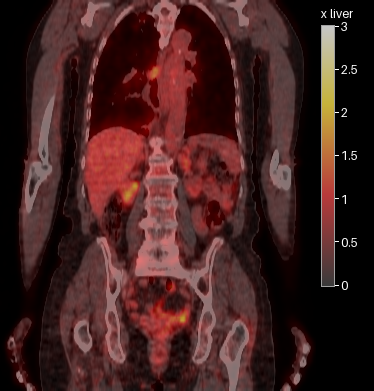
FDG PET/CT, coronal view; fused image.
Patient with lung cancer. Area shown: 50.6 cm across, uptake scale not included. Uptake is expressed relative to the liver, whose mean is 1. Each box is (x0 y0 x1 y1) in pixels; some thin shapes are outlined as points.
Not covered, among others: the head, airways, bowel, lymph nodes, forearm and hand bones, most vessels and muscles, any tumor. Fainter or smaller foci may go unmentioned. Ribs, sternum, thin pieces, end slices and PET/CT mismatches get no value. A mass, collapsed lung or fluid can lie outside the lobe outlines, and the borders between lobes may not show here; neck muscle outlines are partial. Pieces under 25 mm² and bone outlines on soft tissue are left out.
The plane lies in the middle of the trunk.
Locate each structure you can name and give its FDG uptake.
Structures:
- Right adrenal gland: (136 153 144 162)
- Left kidney: (189 178 200 196) and (178 156 190 168)
- Right kidney: (121 185 134 202)
- Liver: (85 128 143 218); here 1.0 times the whole liver's mean
- Left lower lobe: (184 81 237 140); mean uptake 0.3 times the liver's
- Right lower lobe: (89 63 157 137) and (151 56 155 58); mean uptake 0.4 times the liver's
- Right middle lobe: (94 75 101 80)
- Left upper lobe: (176 6 235 105); mean uptake 0.3 times the liver's
- Right upper lobe: (95 13 158 77); mean uptake 0.3 times the liver's
- Pancreas: (197 156 207 171)
- Spleen: (189 135 239 174); mean uptake 0.7 times the liver's
- Aorta: (165 31 191 152); mean uptake 0.7 times the liver's
- Pulmonary artery: (184 50 195 58)
- Right deep back muscles: (147 0 156 5)
- Left gluteus maximus: (252 303 253 312)
- Right gluteus maximus: (64 288 76 324); mean uptake 0.3 times the liver's
- Left gluteus medius: (214 247 252 318); mean uptake 0.3 times the liver's
- Right gluteus medius: (75 244 102 315); mean uptake 0.3 times the liver's
- Left gluteus minimus: (217 303 228 315)
- Left psoas: (178 185 194 249); mean uptake 0.2 times the liver's
- Left iliacus: (200 253 205 262)
- Right psoas: (127 188 142 249); mean uptake 0.3 times the liver's
- Right iliacus: (113 253 115 262)
- Left hip bone: outline 214,238 223,238 223,243 213,256 213,265 210,272 210,306 215,316 215,324 210,332 210,349 206,359 203,359 202,362 193,362 192,357 197,346 198,328 204,303 193,287 192,278 195,272 200,272 201,269 206,268 206,256; mean uptake 0.4 times the liver's
- Right hip bone: outline 97,238 105,238 111,265 121,275 114,306 119,325 120,349 125,353 123,362 116,362 115,359 112,359 105,337 108,331 105,321 108,278 104,256 101,247 97,243; mean uptake 0.4 times the liver's
- Sacrum: (135 260 191 281); mean uptake 0.5 times the liver's
- Left femur: (220 319 248 390); mean uptake 0.3 times the liver's
- Right femur: (75 319 91 352); mean uptake 0.2 times the liver's
- Left humerus: (269 150 278 177); mean uptake 0.2 times the liver's
- Right humerus: (38 94 54 174); mean uptake 0.1 times the liver's
- Left scapula: outline 216,0 226,0 227,3 235,3 236,0 246,0 242,9 242,15 248,19 246,27 244,24 241,27 239,24 238,13 232,5 223,5 222,2 216,2
- Right scapula: (82 3 106 27); mean uptake 0.4 times the liver's
- Vertebrae (parts of 12 levels): (161 0 167 2) and (181 0 184 2) and (154 3 175 8) and (154 9 173 27) and (159 28 170 43) and (160 44 165 46) and (152 138 159 140) and (149 141 165 159) and (146 160 175 177) and (146 181 175 202) and (143 203 176 224) and (143 225 175 243) and (139 244 177 259); mean uptake 0.6 times the liver's
- Right ribs: (115 6 131 24) and (148 13 152 15) and (99 41 104 52) and (93 59 97 68) and (89 75 93 83) and (88 94 91 102) and (87 109 90 121) and (86 128 88 140) and (81 156 84 168) and (82 188 84 196)
- Left ribs: outline 189,0 196,0 197,3 202,3 202,5 205,6 205,8 207,9 207,12 210,13 211,16 213,16 214,21 212,21 212,19 209,18 209,16 206,15 205,12 203,12 202,8 199,8 198,5 194,5 193,2 189,2 and (175 9 178 18) and (225 38 229 49) and (231 59 235 71) and (234 78 237 87) and (236 97 238 105) and (235 113 238 124) and (237 131 240 143) and (241 156 243 168) and (239 188 242 196)
There is a focus of increased uptake in the chest, near the midline (peak uptake 1.6 times the liver's mean), at (151 69 157 77).